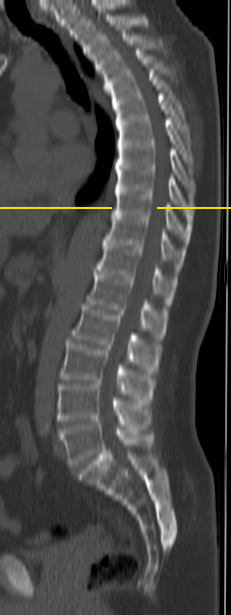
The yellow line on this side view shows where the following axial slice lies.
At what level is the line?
Level: T10.
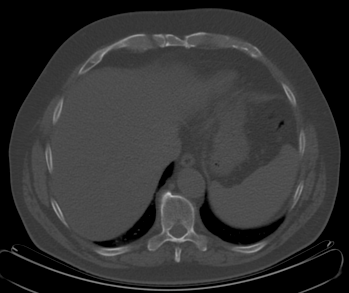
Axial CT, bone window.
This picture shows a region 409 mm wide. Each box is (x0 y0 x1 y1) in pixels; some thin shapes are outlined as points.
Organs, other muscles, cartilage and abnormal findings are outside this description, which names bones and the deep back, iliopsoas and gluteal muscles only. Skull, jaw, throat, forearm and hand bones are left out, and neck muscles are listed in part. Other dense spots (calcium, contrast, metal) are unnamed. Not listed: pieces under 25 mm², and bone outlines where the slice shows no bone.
The part of T9 is at (175 247 180 258). T10 at (148 193 206 250). The left rib 7 is at (282 83 295 105). The left rib 8 is at (300 131 304 153). Left rib 9 at (292 182 302 207). The left rib 10 is at (234 242 265 252). The right rib 6 is at (79 59 94 73). Right rib 7: (53 98 62 123). Right rib 8: (45 146 52 172). The right rib 9 is at (51 199 67 226). Right rib 10: (96 247 129 255). Sternum at (160 35 188 46). Left paraspinal muscles: (182 245 226 264). The right paraspinal muscles are at (127 245 172 264).